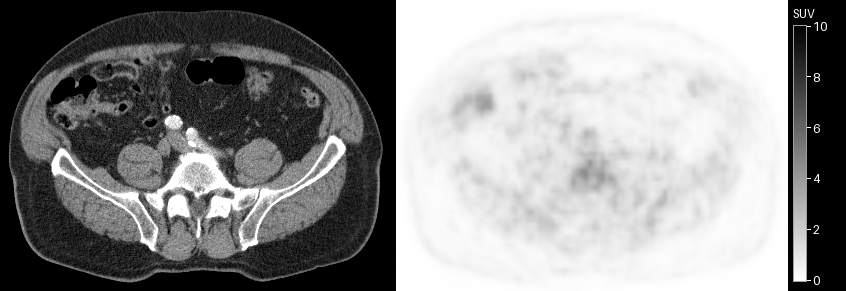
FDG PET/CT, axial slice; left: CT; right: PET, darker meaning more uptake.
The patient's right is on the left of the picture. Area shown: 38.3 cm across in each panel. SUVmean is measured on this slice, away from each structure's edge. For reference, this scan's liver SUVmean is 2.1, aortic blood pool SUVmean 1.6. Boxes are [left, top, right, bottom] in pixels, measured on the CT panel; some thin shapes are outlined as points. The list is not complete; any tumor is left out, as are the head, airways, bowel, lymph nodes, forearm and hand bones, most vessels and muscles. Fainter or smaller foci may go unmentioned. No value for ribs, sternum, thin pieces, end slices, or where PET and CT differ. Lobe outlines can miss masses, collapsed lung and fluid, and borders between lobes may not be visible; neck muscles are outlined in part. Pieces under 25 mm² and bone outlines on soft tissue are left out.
Pelvic level.
[{"structure": "left common iliac artery", "location": "outline 189,128 197,131 198,136 220,151 221,155 190,145 186,135"}, {"structure": "right common iliac artery", "location": "[164, 116, 181, 129]"}, {"structure": "left common iliac vein", "location": "[169, 133, 191, 152]", "uptake": "mean SUV 1.3, below the liver"}, {"structure": "right common iliac vein", "location": "[156, 139, 171, 156]"}, {"structure": "left paraspinal muscles", "location": "[206, 220, 235, 255]", "uptake": "mean SUV 0.9"}, {"structure": "right paraspinal muscles", "location": "[161, 217, 194, 256]", "uptake": "mean SUV 0.9"}, {"structure": "left gluteus medius", "location": "[262, 163, 343, 238]", "uptake": "mean SUV 0.8"}, {"structure": "right gluteus medius", "location": "[53, 177, 135, 238]", "uptake": "mean SUV 1.0"}, {"structure": "left iliopsoas muscle", "location": "[235, 140, 323, 187]", "uptake": "mean SUV 1.2"}, {"structure": "right iliopsoas muscle", "location": "[82, 145, 160, 190]", "uptake": "mean SUV 1.2"}, {"structure": "left iliac bone", "location": "outline 332,134 345,146 340,158 320,178 275,202 258,225 257,242 242,250 239,227 258,201 261,190 282,190 302,179 312,169", "uptake": "mean SUV 1.5"}, {"structure": "right iliac bone", "location": "outline 59,148 68,151 78,169 105,190 137,194 138,201 157,227 154,250 141,242 135,219 123,207 68,176 53,173 52,160", "uptake": "mean SUV 1.6"}, {"structure": "sacrum", "location": "[221, 188, 258, 210] and [146, 193, 163, 210] and [169, 199, 175, 204]", "uptake": "mean SUV 1.8"}, {"structure": "vertebra", "location": "[158, 154, 238, 196] and [169, 200, 188, 216] and [209, 202, 226, 216]", "uptake": "mean SUV 3.2"}]